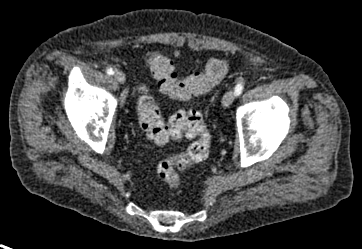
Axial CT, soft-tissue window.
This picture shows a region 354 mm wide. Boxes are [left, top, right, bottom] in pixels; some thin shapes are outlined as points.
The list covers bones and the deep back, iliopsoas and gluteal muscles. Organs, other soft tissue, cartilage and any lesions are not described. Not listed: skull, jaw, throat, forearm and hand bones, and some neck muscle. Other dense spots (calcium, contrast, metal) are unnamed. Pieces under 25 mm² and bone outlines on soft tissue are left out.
The slice passes through the pelvis.
| Structure | Location |
|---|---|
| left ilium and acetabulum | [235, 97, 288, 167] |
| right ilium and acetabulum | [65, 69, 116, 153] |
| sacrum | outline 129,203 146,214 173,211 188,217 205,211 205,217 188,220 176,231 170,228 160,231 155,230 151,221 142,214 129,213 126,208 |
| left gluteus maximus | [214, 175, 327, 219] |
| right gluteus maximus | outline 29,149 48,160 65,161 84,172 121,200 124,214 111,213 93,200 38,176 32,168 |
| left gluteus medius | [280, 114, 334, 176] |
| right gluteus medius | [20, 84, 59, 151] |
| left gluteus minimus | outline 306,108 316,112 307,139 284,160 266,167 299,127 |
| right gluteus minimus | outline 45,75 53,78 54,97 79,140 69,139 61,133 46,111 40,93 40,83 |
| left iliopsoas | [246, 77, 305, 99] |
| right iliopsoas | [58, 57, 111, 88] |